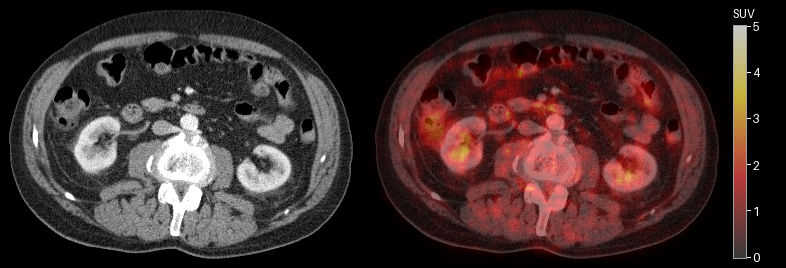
PET/CT with FDG, axial view; left: CT; right: fused PET/CT.
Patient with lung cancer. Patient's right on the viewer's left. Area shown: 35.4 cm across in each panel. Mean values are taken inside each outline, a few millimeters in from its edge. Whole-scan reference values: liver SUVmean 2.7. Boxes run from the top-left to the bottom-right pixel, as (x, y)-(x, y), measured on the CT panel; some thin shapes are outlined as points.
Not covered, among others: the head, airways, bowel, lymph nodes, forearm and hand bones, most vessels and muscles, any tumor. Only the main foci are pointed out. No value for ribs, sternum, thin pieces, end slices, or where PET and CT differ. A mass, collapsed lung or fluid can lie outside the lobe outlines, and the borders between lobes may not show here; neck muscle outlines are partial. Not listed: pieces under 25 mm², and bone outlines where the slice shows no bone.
Abdomen.
| Structure | Location | Uptake |
|---|---|---|
| left kidney | (237, 144)-(290, 191) | SUVmean 1.7, below the liver |
| right kidney | (74, 117)-(119, 171) | SUVmean 1.7, below the liver |
| pancreas | (144, 98)-(172, 110) | - |
| aorta | (180, 114)-(198, 130) | SUVmean 1.7, below the liver |
| inferior vena cava | (153, 120)-(172, 134) | SUVmean 1.2, below the liver |
| left deep back muscles | (185, 201)-(250, 243) | SUVmean 0.9 |
| right deep back muscles | (99, 197)-(169, 237) | SUVmean 1.0 |
| left psoas | (214, 147)-(232, 188) | SUVmean 1.0 |
| right psoas | (128, 141)-(155, 179) | SUVmean 1.4 |
| vertebrae (parts of two levels) | (167, 134)-(209, 182) and (193, 137)-(198, 142) and (147, 161)-(150, 170) and (157, 183)-(172, 202) and (190, 186)-(201, 208) and (165, 189)-(193, 234) | - |
| right ribs | (33, 127)-(36, 143) and (65, 192)-(73, 199) | - |